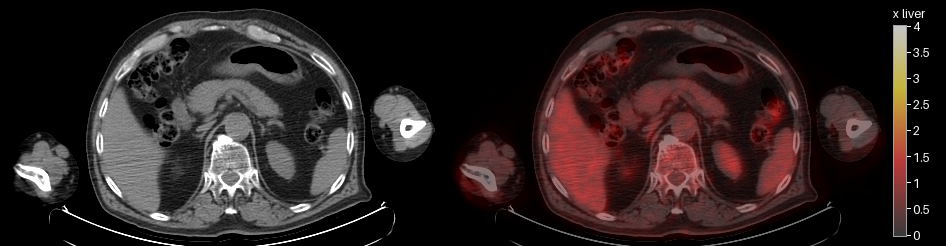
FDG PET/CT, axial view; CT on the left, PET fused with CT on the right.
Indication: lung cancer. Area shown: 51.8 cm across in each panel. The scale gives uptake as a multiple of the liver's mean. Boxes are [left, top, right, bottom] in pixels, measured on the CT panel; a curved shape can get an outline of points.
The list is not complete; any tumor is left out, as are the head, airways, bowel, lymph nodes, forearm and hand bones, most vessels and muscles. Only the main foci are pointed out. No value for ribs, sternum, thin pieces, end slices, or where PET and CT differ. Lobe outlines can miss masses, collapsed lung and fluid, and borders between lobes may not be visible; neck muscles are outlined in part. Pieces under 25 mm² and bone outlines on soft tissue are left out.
The slice passes through the abdomen.
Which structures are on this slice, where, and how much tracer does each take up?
Anatomy and uptake:
Left adrenal: [258, 122, 265, 134]
Right adrenal: [194, 131, 205, 139]
Left kidney: [266, 142, 293, 178]; about 1.1 x liver
Liver: [102, 88, 165, 210]; here 1.1 times the whole liver's mean
Pancreas: [189, 79, 282, 118]; about 0.7 x liver
Spleen: [310, 128, 346, 194]; about 0.9 x liver
Stomach with its contents: [215, 44, 301, 83]; about 0.2 x liver
Aorta: [224, 113, 250, 138]; about 0.7 x liver
IVC: [197, 122, 211, 130]
Portal or splenic vein: [201, 101, 215, 112] and [233, 93, 250, 107] and [269, 121, 283, 127]
Left paraspinal muscles: [237, 195, 283, 223]; about 0.3 x liver
Right paraspinal muscles: [179, 196, 224, 225]; about 0.3 x liver
Left humerus: [400, 119, 424, 137]; about 0.3 x liver
Right humerus: [18, 165, 49, 190]; about 0.2 x liver
Vertebrae (parts of two levels): [209, 136, 251, 198] and [226, 209, 234, 213]; about 0.9 x liver
Right ribs: [100, 99, 106, 116] and [97, 134, 101, 152] and [205, 173, 211, 185] and [106, 177, 120, 196] and [150, 213, 168, 220]
Left ribs: [319, 58, 334, 73] and [343, 92, 351, 109] and [347, 132, 353, 152] and [251, 170, 257, 184] and [330, 175, 344, 193] and [291, 204, 310, 211]